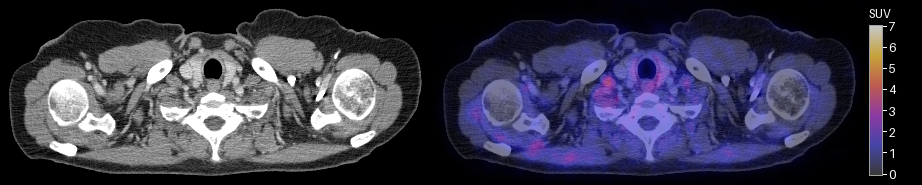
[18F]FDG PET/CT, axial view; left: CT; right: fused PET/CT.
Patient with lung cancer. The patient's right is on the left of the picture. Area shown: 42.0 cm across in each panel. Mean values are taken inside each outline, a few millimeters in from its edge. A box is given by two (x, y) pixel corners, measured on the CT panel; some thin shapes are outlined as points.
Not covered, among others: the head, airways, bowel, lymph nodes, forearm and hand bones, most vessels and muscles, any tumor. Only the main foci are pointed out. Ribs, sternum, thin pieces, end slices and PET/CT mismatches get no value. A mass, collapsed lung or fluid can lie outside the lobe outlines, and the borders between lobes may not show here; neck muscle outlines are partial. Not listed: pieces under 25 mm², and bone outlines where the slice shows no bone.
Lower neck and top of the chest.
Outlined structures:
- Left thyroid lobe: (223, 61)-(235, 85)
- Right thyroid lobe: (191, 61)-(201, 82)
- Left deep back muscles: (221, 133)-(248, 156); SUVmean 1.3
- Right deep back muscles: (180, 132)-(208, 156); SUVmean 1.2
- Left clavicle: (253, 59)-(278, 85)
- Right clavicle: (146, 60)-(171, 87); SUVmean 0.9
- Left humerus: (332, 68)-(375, 120); SUVmean 0.4
- Right humerus: (48, 79)-(88, 127); SUVmean 0.5
- Left scapula: (311, 108)-(346, 130) and (351, 131)-(374, 146); SUVmean 0.8
- Right scapula: (76, 112)-(114, 134) and (51, 141)-(76, 155); SUVmean 0.9
- Vertebrae (parts of two levels): (201, 92)-(225, 102) and outline (223, 104) (228, 104) (233, 113) (243, 116) (243, 120) (220, 138) (215, 159) (210, 141) (188, 123) (183, 125) (178, 120) (192, 115) (198, 106) (217, 109)
- Right rib: (163, 108)-(187, 120)
- Left rib: (237, 105)-(265, 117)